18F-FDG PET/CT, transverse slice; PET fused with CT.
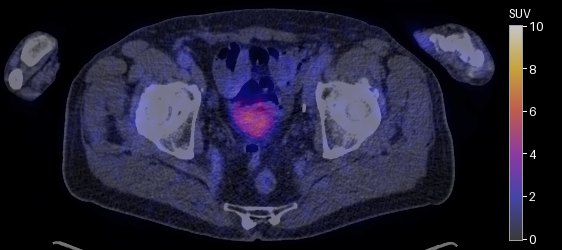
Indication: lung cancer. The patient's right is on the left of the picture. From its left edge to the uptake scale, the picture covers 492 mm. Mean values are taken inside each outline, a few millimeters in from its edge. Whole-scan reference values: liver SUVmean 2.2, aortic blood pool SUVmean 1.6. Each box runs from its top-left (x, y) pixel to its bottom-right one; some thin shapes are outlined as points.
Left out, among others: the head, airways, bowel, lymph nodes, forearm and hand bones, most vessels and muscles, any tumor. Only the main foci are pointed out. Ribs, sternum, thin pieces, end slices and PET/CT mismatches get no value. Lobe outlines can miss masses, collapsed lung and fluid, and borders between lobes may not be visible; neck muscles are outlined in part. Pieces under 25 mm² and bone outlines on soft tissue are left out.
The slice passes through the pelvis.
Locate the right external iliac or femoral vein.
At (191, 65) to (203, 84).
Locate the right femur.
At (148, 103) to (167, 121).
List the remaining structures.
Left gluteus medius: (385, 77) to (428, 155); SUVmean 0.8
Left femur: (354, 106) to (363, 115)
Right gluteus maximus: (91, 153) to (225, 223); SUVmean 0.6
Left external iliac or femoral artery: (318, 53) to (333, 66)
Left external iliac or femoral vein: (306, 62) to (320, 86)
Right ilium and acetabulum: (137, 82) to (202, 158); SUVmean 0.6
Left gluteus maximus: (297, 150) to (424, 220); SUVmean 0.6
Left gluteus minimus: (369, 73) to (404, 146); SUVmean 0.8
Left iliopsoas: (328, 48) to (380, 80); SUVmean 0.5
Right gluteus minimus: outline (118, 91) (123, 109) (137, 132) (148, 139) (151, 146) (127, 138) (115, 126) (111, 107); SUVmean 0.9
Right external iliac or femoral artery: (177, 54) to (191, 66)
Right gluteus medius: (81, 85) to (116, 152); SUVmean 0.8
Sacrum: (224, 204) to (296, 229); SUVmean 0.6
Urinary bladder: (238, 118) to (261, 132)
Left ilium and acetabulum: (315, 79) to (380, 158); SUVmean 0.6
Right iliopsoas: (134, 48) to (187, 81); SUVmean 0.6